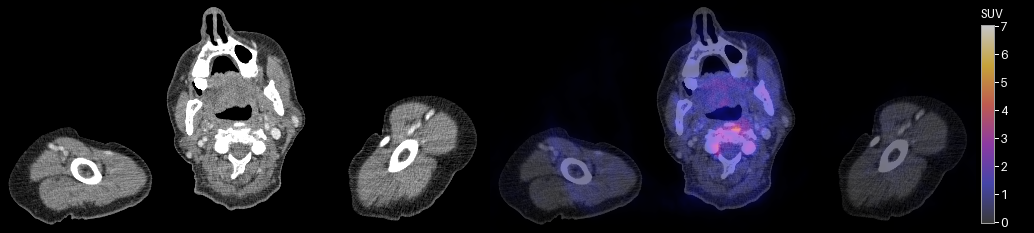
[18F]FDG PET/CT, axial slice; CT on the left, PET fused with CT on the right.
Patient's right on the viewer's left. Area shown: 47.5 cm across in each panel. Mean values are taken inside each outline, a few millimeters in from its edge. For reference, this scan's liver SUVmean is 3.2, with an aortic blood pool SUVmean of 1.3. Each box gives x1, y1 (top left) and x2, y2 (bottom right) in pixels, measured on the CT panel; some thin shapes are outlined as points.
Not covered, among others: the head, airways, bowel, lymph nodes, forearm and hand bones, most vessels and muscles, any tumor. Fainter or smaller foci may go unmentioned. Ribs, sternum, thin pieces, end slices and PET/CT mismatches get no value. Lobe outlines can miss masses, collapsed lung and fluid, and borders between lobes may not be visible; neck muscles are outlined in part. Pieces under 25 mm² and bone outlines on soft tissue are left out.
Level of the middle cervical spine.
On this slice:
Left humerus: x1=388 y1=139 x2=417 y2=171; mean SUV 0.3
Right humerus: x1=70 y1=158 x2=101 y2=184; mean SUV 0.6
Cervical vertebrae (parts of two levels): x1=216 y1=128 x2=265 y2=153 and x1=253 y1=142 x2=264 y2=153 and x1=254 y1=148 x2=259 y2=153 and x1=229 y1=154 x2=250 y2=178